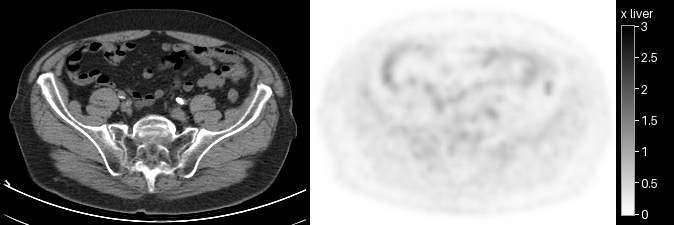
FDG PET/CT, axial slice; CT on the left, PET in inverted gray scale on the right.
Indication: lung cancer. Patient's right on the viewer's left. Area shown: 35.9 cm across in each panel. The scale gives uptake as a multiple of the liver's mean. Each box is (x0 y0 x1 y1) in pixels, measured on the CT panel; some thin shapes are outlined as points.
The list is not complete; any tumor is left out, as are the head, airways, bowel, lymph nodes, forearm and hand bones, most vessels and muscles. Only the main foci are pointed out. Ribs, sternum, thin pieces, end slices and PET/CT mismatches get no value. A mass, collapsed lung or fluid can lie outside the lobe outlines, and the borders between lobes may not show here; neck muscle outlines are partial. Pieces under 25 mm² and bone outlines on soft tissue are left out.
The slice passes through the pelvis.
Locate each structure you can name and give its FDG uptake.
Left iliac artery at (176 98 184 104). The right iliac artery is at (118 92 125 99). The left iliac vein is at (170 108 186 119). Right iliac vein: (120 102 130 112). The left paraspinal muscles are at (156 178 176 192), about 0.3 x liver. The right paraspinal muscles are at (124 173 145 191), about 0.3 x liver. Left gluteus maximus (184 160 250 194): about 0.3 x liver. Right gluteus maximus (50 150 115 192): about 0.3 x liver. Left gluteus medius, outline 270,106 275,110 276,122 264,146 213,165 202,165 207,153 253,128, about 0.3 x liver. Right gluteus medius, outline 33,100 41,102 59,123 93,146 95,156 78,154 41,137 32,122, about 0.3 x liver. Right gluteus minimus: (50 108 60 118). Left iliopsoas muscle (190 94 252 129): about 0.3 x liver. Right iliopsoas muscle (60 88 118 125): about 0.4 x liver. The left iliac bone is at outline 260,84 267,86 271,93 255,119 213,144 200,158 193,174 186,177 181,161 200,130 219,132 237,123 251,106, about 0.5 x liver. Right iliac bone outline 46,73 53,75 64,106 76,120 87,126 105,126 120,156 116,175 110,173 99,150 90,139 50,105 37,81: about 0.5 x liver. Sacrum, (108 116 197 189), about 0.5 x liver.